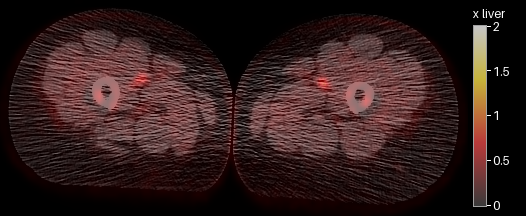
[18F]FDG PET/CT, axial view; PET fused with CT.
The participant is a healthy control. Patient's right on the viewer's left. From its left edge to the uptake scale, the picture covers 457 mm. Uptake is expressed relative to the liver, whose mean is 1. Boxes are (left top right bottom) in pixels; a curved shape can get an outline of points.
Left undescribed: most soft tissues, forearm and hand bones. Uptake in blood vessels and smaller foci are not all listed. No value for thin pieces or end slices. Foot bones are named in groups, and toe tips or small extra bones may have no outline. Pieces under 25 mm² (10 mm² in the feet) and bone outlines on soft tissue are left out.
Thigh level.
Structures:
Left femur: (346 81 374 113); about 0.3 x liver
Right femur: (91 76 119 109); about 0.3 x liver